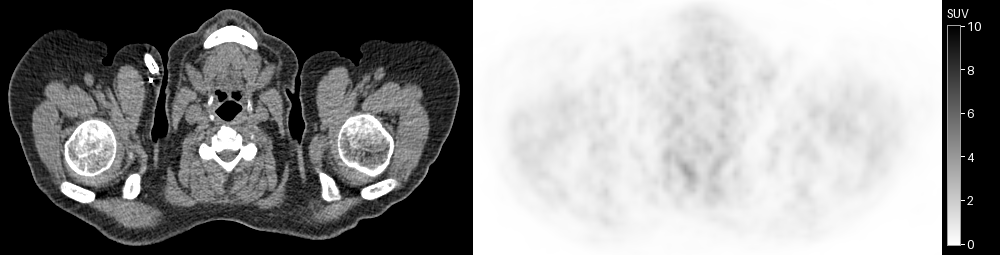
PET/CT with FDG, transverse slice; CT on the left, PET in inverted gray scale on the right.
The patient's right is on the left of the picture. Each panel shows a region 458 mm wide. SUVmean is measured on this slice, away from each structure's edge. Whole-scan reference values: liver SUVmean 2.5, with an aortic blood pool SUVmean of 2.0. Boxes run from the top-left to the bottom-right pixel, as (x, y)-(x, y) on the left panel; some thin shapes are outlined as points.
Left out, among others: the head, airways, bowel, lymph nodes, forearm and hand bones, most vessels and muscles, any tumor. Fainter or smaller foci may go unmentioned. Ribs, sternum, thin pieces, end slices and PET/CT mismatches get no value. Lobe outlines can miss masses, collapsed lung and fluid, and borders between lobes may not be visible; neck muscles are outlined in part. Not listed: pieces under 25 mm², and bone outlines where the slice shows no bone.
Level of the middle cervical spine.
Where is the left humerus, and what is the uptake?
At (338, 114)-(393, 175); SUVmean 1.0.
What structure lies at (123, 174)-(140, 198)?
Right clavicle, SUVmean 1.1.
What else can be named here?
Right scapula: (61, 182)-(94, 202); SUVmean 0.9
Right humerus: (65, 120)-(115, 176); SUVmean 0.9
Cervical vertebrae (parts of two levels): (218, 128)-(236, 139) and (230, 135)-(240, 150) and outline (213, 137) (223, 146) (222, 150) (215, 150) (214, 153) (224, 163) (234, 160) (247, 144) (254, 144) (256, 151) (249, 159) (241, 156) (227, 170) (214, 157) (203, 157) (200, 154) (201, 144) (211, 148)
Left scapula: (361, 179)-(395, 199); SUVmean 0.8
Left clavicle: (320, 174)-(338, 200); SUVmean 1.2